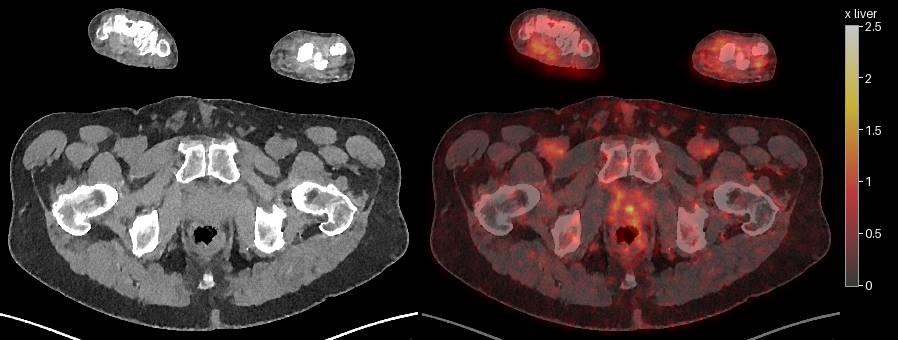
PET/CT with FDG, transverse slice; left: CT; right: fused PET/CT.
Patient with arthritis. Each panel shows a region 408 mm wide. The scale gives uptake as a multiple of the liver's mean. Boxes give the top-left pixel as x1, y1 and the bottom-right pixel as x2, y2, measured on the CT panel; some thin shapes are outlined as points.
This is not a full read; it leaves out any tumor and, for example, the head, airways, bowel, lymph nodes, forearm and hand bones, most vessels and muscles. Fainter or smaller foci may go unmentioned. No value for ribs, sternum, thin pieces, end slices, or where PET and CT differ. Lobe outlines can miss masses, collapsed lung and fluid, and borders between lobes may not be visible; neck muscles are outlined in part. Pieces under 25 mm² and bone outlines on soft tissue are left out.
Pelvis.
[{"structure": "left femoral artery", "location": "x1=285 y1=139 x2=295 y2=152"}, {"structure": "right femoral artery", "location": "x1=118 y1=141 x2=126 y2=151"}, {"structure": "left femoral vein", "location": "x1=265 y1=138 x2=284 y2=155", "uptake": "mean uptake 0.7 times the liver's"}, {"structure": "right femoral vein", "location": "x1=130 y1=138 x2=144 y2=152"}, {"structure": "left gluteus maximus", "location": "x1=230 y1=235 x2=357 y2=305", "uptake": "mean uptake 0.2 times the liver's"}, {"structure": "right gluteus maximus", "location": "x1=59 y1=241 x2=186 y2=305", "uptake": "mean uptake 0.2 times the liver's"}, {"structure": "left iliopsoas", "location": "x1=295 y1=152 x2=326 y2=177", "uptake": "mean uptake 0.3 times the liver's"}, {"structure": "right iliopsoas", "location": "x1=90 y1=152 x2=118 y2=178", "uptake": "mean uptake 0.2 times the liver's"}, {"structure": "left ischium", "location": "x1=255 y1=206 x2=286 y2=254", "uptake": "mean uptake 0.5 times the liver's"}, {"structure": "left pubic bone", "location": "x1=208 y1=141 x2=240 y2=183", "uptake": "mean uptake 0.5 times the liver's"}, {"structure": "right ischium", "location": "x1=130 y1=209 x2=158 y2=255", "uptake": "mean uptake 0.5 times the liver's"}, {"structure": "right pubic bone", "location": "x1=175 y1=141 x2=204 y2=183", "uptake": "mean uptake 0.5 times the liver's"}, {"structure": "coccyx or lowest sacrum", "location": "x1=199 y1=275 x2=214 y2=288"}, {"structure": "left femur", "location": "x1=292 y1=181 x2=356 y2=236", "uptake": "mean uptake 0.2 times the liver's"}, {"structure": "right femur", "location": "x1=53 y1=183 x2=118 y2=234", "uptake": "mean uptake 0.2 times the liver's"}]